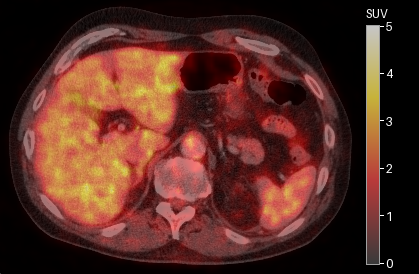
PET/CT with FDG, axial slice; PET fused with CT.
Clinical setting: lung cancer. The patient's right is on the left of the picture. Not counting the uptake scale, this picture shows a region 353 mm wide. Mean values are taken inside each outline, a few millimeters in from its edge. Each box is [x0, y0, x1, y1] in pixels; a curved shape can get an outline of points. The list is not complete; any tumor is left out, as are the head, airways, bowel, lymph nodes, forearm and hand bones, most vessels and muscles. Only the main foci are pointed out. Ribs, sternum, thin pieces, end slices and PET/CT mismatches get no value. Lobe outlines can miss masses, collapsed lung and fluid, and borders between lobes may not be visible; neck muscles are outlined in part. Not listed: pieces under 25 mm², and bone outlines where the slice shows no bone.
Abdomen.
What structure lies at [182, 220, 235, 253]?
Left deep back muscles, SUVmean about 0.9.
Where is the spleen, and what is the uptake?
At [254, 166, 315, 229]; SUVmean about 2.1.
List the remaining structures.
Inferior vena cava: [125, 145, 152, 162]; SUVmean about 1.9
Left ribs: [305, 76, 323, 98] and [325, 125, 333, 147] and [317, 168, 327, 193] and [277, 219, 303, 236] and [225, 230, 247, 242]
Right adrenal gland: [131, 163, 144, 185]
Right ribs: [54, 54, 70, 73] and [33, 91, 44, 110] and [23, 131, 33, 159] and [42, 196, 62, 218] and [103, 223, 124, 235]
Pancreas: [228, 137, 264, 162]; SUVmean about 1.4
Right deep back muscles: [116, 217, 167, 247]; SUVmean about 1.0
Stomach: [174, 51, 246, 118]; SUVmean about 0.7; within 1 cm of its outline or inside it: peak SUV 4.0 in this picture
Portal and splenic vein: [102, 133, 118, 142] and [228, 146, 241, 155] and [119, 123, 124, 130]
Liver: [34, 46, 187, 222]; SUVmean about 2.5
Aorta: [182, 137, 206, 158]; SUVmean about 1.8
Vertebrae (parts of two levels): [173, 159, 201, 172] and [156, 182, 193, 201] and [200, 186, 210, 196] and [156, 203, 169, 209] and [188, 206, 193, 215] and outline 165,208 169,208 174,214 187,211 192,216 178,226 176,231 178,238 174,238 168,219 157,212 157,210; SUVmean about 1.5
Gallbladder: [70, 89, 92, 113]